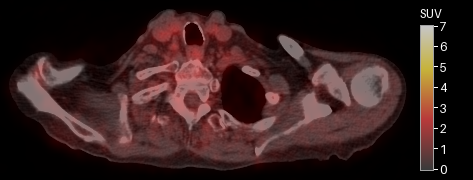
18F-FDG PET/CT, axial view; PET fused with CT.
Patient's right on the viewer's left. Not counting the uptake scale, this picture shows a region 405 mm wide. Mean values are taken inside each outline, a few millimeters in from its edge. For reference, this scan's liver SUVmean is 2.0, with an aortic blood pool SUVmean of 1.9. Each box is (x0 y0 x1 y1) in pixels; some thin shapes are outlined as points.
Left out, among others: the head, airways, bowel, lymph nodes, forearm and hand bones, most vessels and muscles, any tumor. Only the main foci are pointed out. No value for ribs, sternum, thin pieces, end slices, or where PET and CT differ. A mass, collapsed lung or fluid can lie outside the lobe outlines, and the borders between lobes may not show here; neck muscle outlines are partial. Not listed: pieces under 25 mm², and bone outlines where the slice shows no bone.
Lower neck and top of the chest.
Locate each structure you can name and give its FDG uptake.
On this slice:
Left upper lobe: (222 68 262 121); SUVmean 0.5, well below the liver
Right thyroid lobe: (174 22 184 32)
Left deep back muscles: (194 122 221 149); SUVmean 1.1
Right deep back muscles: (159 108 184 146); SUVmean 0.9
Left clavicle: (280 37 304 60); SUVmean 0.2
Right clavicle: (39 59 80 83)
Left humerus: (351 66 388 106); SUVmean 0.4
Left scapula: outline 312,91 315,100 327,104 331,112 290,132 287,142 278,143 274,138 257,156 257,147 266,139 284,131 300,118 302,106 298,102 and (313 64 350 104); SUVmean 0.6
Right scapula: outline 30,76 36,76 39,86 63,110 102,139 86,139 56,114 38,108 19,88 19,83 and (117 108 127 127) and (121 133 127 141) and (118 97 123 106); SUVmean 0.6
Vertebrae (parts of three levels): (176 61 212 84) and (165 85 209 130) and (208 114 222 130) and (159 116 162 123); SUVmean 1.5
Right ribs: (137 66 168 78) and (133 84 167 103)
Left ribs: (241 67 258 75) and (210 81 219 90) and (265 93 278 103) and (220 111 273 129)